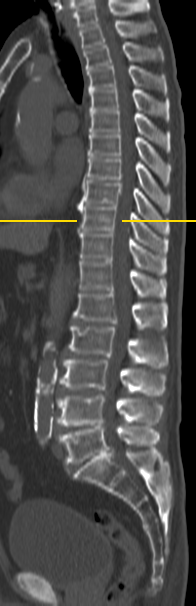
Sagittal CT along the spine; the yellow line, broken over the vertebra, marks the level of the next picture.
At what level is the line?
The line runs through the body of T10.
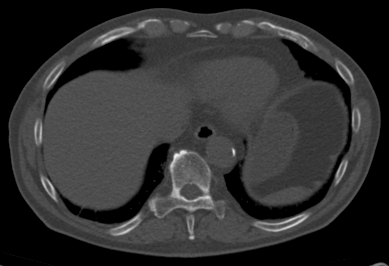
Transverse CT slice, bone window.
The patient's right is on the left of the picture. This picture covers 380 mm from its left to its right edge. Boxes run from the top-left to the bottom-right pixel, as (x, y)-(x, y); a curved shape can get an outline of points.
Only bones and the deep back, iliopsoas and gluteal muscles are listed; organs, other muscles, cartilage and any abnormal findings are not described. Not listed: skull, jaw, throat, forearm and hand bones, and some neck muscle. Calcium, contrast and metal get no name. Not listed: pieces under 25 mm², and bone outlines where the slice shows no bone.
Anatomy:
- Part of T9: (186, 215)-(193, 239)
- T10 vertebra: (154, 149)-(224, 218)
- Left 6th rib: (303, 40)-(311, 48)
- Left 7th rib: (336, 58)-(353, 82)
- Left 8th rib: (352, 108)-(359, 131)
- Left 9th rib: (336, 158)-(347, 184)
- Left 10th rib: outline (303, 212) (310, 212) (310, 214) (298, 224) (282, 230) (265, 230) (254, 225) (257, 222) (284, 222)
- Right 6th rib: (94, 34)-(107, 44)
- Right 7th rib: (43, 62)-(64, 87)
- Right 8th rib: (34, 118)-(41, 144)
- Right 9th rib: (40, 174)-(56, 201)
- Right 10th rib: (108, 214)-(142, 234) and (149, 196)-(158, 210)
- Sternum: (190, 30)-(214, 36)
- Left deep back muscles: (197, 214)-(245, 239)
- Right deep back muscles: (139, 214)-(184, 239)